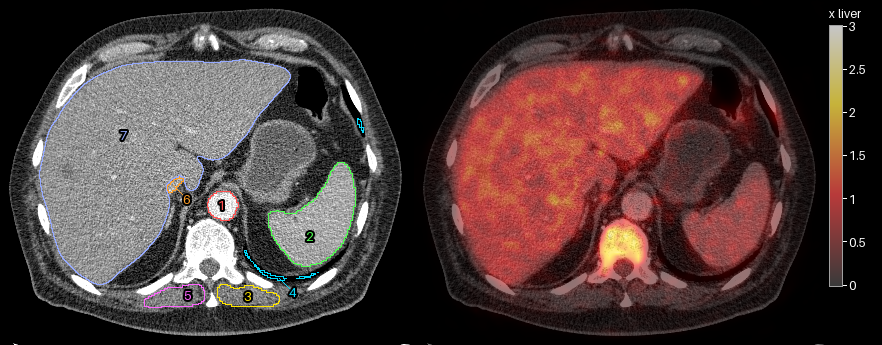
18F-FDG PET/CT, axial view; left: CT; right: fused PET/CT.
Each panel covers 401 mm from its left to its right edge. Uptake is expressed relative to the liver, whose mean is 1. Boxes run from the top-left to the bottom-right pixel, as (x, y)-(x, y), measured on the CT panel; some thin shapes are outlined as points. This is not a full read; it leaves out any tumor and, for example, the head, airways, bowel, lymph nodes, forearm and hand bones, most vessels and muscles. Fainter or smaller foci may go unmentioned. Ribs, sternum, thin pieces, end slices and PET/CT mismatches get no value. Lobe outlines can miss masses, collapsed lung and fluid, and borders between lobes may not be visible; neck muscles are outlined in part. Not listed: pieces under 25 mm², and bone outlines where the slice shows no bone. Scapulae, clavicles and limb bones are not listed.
Lower chest and upper abdomen.
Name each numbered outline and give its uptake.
1: aorta, mean uptake 0.6 times the liver's
2: spleen, mean uptake 0.7 times the liver's
3: left deep back muscles, mean uptake 0.2 times the liver's
4: left lower lobe
5: right deep back muscles, mean uptake 0.2 times the liver's
6: inferior vena cava
7: liver, mean uptake on this slice 1.0 times the whole liver's mean
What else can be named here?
Right adrenal gland: (165, 204)-(173, 229)
Left upper lobe: (344, 88)-(360, 120)
Stomach: (236, 119)-(315, 203); mean uptake 0.3 times the liver's
Vertebrae (parts of two levels): (174, 219)-(243, 283) and (207, 295)-(216, 306); mean uptake 1.8 times the liver's
Right ribs: (56, 81)-(78, 106) and (33, 141)-(41, 166) and (39, 204)-(47, 232) and (137, 270)-(179, 294) and (73, 275)-(99, 294)
Left ribs: (345, 81)-(361, 112) and (367, 145)-(375, 170) and (357, 202)-(367, 234) and (308, 268)-(335, 289) and (245, 273)-(270, 287)